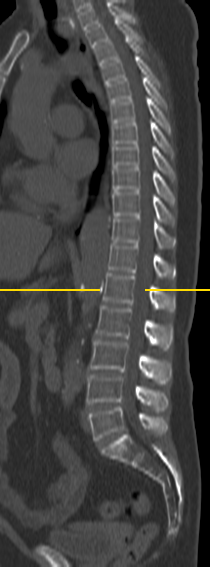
Sagittal CT along the spine; the yellow line, broken over the vertebra, marks the level of the next picture.
The line runs through the body of L1.
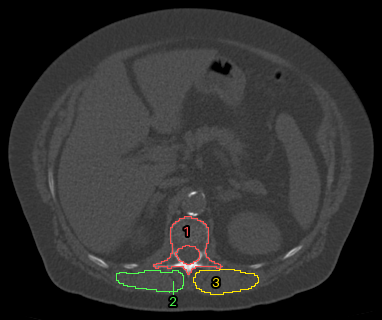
Transverse CT slice, bone window.
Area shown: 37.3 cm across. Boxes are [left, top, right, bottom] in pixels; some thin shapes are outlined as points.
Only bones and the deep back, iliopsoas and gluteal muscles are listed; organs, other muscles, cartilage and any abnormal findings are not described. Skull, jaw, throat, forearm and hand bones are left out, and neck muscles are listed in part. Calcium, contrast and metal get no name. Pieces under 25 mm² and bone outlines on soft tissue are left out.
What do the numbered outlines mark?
1: L1 vertebra
2: right deep back muscles
3: left deep back muscles
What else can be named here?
Left 11th rib: [284, 246, 302, 257]
Left 12th rib: [250, 263, 263, 268]
Right 10th rib: [49, 170, 54, 197]
Right 11th rib: [89, 253, 108, 266]
Right 12th rib: [124, 264, 137, 268]